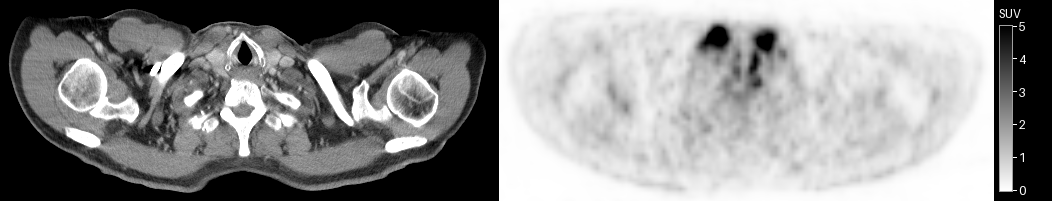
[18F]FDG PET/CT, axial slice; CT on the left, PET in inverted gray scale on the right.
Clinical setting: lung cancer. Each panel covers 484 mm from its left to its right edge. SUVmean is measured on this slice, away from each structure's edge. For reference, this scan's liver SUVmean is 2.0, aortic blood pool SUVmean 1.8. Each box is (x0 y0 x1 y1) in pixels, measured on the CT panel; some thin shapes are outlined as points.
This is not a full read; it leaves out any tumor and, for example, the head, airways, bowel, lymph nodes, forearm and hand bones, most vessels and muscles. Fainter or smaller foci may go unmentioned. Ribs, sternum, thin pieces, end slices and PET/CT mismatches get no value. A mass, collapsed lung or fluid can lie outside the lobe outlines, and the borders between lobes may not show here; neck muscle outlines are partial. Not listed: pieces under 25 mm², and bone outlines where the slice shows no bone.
The slice passes through the thoracic inlet.
Left thyroid lobe: (267 55 279 68). The right thyroid lobe is at (208 55 224 74). Left deep back muscles, (250 124 279 153), SUVmean 1.0. Right deep back muscles (207 124 237 151): SUVmean 1.0. Left clavicle outline 313,60 327,72 344,108 357,123 354,126 344,122 334,110 309,67: SUVmean 0.6. Right clavicle (158 53 183 85): SUVmean 0.5. Left humerus, (387 70 437 126), SUVmean 0.5. The right humerus is at (58 58 107 112), SUVmean 0.6. Left scapula (351 82 391 122) and (386 135 424 151): SUVmean 1.0. Right scapula (90 96 138 121) and (66 127 99 146): SUVmean 1.2. The vertebrae (parts of two levels) are at (221 81 266 156) and (266 115 280 128) and (204 118 217 131), SUVmean 1.9. The right ribs are at (186 92 202 105) and (190 116 205 126). Left ribs: (277 95 299 108) and (281 115 292 125).
Focal uptake in the lower neck, right of the midline, at (199 24 231 52): peak above SUV 5, the top of the scale. An area of increased uptake lies in the lower neck, left of the midline, next to the spine, covering (248 29 277 87); peak above SUV 5, the top of the scale. Focal uptake in the lower neck, near the midline, next to the spine, at (234 66 241 78): peak SUV 3.5 in this picture.